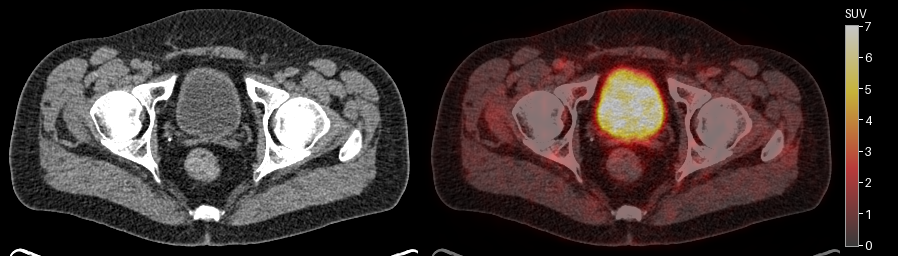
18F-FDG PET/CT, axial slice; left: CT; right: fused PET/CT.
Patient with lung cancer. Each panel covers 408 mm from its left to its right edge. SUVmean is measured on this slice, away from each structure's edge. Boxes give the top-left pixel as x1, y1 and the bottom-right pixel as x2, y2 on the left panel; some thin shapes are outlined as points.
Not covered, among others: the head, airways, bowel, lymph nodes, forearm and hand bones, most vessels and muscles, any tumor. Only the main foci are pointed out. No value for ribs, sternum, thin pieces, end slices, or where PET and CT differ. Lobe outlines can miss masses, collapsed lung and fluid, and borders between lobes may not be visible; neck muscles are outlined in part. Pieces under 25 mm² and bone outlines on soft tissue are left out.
Pelvic level.
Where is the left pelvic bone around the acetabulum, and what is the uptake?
Outline 246,77 287,92 289,96 284,104 270,114 270,127 273,131 276,129 283,142 309,152 292,164 268,171 258,181 254,178 254,171 262,164 266,147 263,111 246,91; mean SUV 0.9.
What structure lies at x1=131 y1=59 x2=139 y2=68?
Right external iliac or femoral artery.
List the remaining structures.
Right gluteus medius: x1=40 y1=91 x2=68 y2=144; mean SUV 0.7
Coccyx or lowest sacrum: x1=194 y1=205 x2=219 y2=219; mean SUV 0.5
Left femoral vein: x1=274 y1=71 x2=285 y2=82
Bladder: x1=177 y1=68 x2=240 y2=138; peak above the display maximum of SUV 7
Right external iliac or femoral vein: x1=140 y1=62 x2=152 y2=74
Right iliopsoas muscle: x1=99 y1=59 x2=130 y2=81; mean SUV 0.7
Right femur: x1=90 y1=90 x2=141 y2=142; mean SUV 0.5
Left femoral artery: x1=286 y1=68 x2=296 y2=76
Right pelvic bone around the acetabulum: outline 173,75 172,93 156,106 150,131 150,154 156,165 154,174 139,162 106,147 103,142 128,137 137,122 142,121 145,109 140,110 129,96 136,86 164,82; mean SUV 0.9
Left gluteus maximus: x1=233 y1=159 x2=372 y2=224; mean SUV 0.7
Right gluteus maximus: x1=43 y1=146 x2=181 y2=224; mean SUV 0.7
Left iliopsoas muscle: x1=300 y1=71 x2=329 y2=104; mean SUV 0.7
Right gluteus minimus: x1=63 y1=109 x2=87 y2=139
Left femur: x1=275 y1=97 x2=330 y2=150 and x1=340 y1=129 x2=361 y2=160; mean SUV 0.6